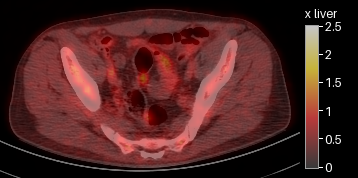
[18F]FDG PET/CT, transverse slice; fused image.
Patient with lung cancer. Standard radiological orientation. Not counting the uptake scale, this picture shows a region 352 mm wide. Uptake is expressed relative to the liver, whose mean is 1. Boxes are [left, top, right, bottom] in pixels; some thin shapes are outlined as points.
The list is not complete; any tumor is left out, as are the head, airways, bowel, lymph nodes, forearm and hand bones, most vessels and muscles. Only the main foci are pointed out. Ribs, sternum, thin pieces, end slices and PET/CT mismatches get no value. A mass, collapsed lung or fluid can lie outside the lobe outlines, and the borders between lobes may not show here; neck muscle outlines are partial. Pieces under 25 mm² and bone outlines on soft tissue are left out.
Pelvic level.
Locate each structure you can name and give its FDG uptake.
Outlined structures:
Left iliac artery: [187, 61, 191, 69]
Right iliac artery: [105, 57, 112, 69]
Left iliac vein: [184, 69, 191, 81]
Right iliac vein: [108, 70, 116, 84]
Left gluteus maximus: outline 252,106 258,107 260,114 259,121 253,127 196,153 187,152 187,148 208,132 219,119 236,110; mean uptake 0.4 times the liver's
Right gluteus maximus: outline 32,108 61,115 83,126 115,146 119,156 108,157 47,135 38,127; mean uptake 0.4 times the liver's
Left gluteus medius: [217, 40, 269, 112]; mean uptake 0.4 times the liver's
Right gluteus medius: [25, 52, 64, 112] and [75, 113, 82, 118]; mean uptake 0.5 times the liver's
Left gluteus minimus: [222, 39, 251, 91]; mean uptake 0.4 times the liver's
Right gluteus minimus: outline 48,46 55,49 61,75 80,104 61,95 50,83 45,61; mean uptake 0.5 times the liver's
Left iliopsoas: [192, 27, 232, 76]; mean uptake 0.3 times the liver's
Right iliopsoas: [59, 34, 104, 80]; mean uptake 0.5 times the liver's
Left ilium: outline 232,40 236,43 236,50 231,74 217,91 196,133 190,139 188,124 200,85 217,65 226,45; mean uptake 0.7 times the liver's
Right ilium: [61, 47, 99, 110] and [102, 125, 113, 137]; mean uptake 0.8 times the liver's
Sacrum: [114, 127, 189, 158]; mean uptake 0.8 times the liver's